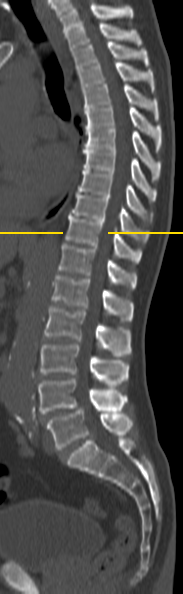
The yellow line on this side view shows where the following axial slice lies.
The line crosses the T11 vertebral body.
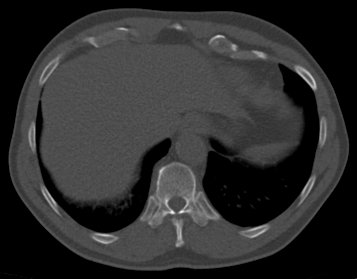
Axial CT, bone window.
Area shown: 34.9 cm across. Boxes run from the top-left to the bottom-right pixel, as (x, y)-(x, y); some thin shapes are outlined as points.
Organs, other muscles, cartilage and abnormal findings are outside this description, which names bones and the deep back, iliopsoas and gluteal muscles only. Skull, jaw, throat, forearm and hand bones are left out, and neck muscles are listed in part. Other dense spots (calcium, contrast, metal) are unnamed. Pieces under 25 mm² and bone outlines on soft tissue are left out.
Part of T10 at (172, 220)-(183, 246). T11 vertebra at (149, 161)-(206, 226). Left 7th rib: (293, 64)-(315, 89). The left 8th rib is at (320, 117)-(326, 145). Left 9th rib at (300, 175)-(315, 203). The left 10th rib is at (239, 224)-(269, 237). Left 11th rib at (196, 192)-(219, 220). Right 7th rib: (39, 54)-(61, 83). The right 8th rib is at (29, 121)-(34, 151). The right 9th rib is at (41, 184)-(58, 214). Right 10th rib: (90, 232)-(117, 243). Right 11th rib at (139, 196)-(156, 221). Left deep back muscles: (184, 221)-(238, 253). Right deep back muscles: (116, 223)-(174, 256).